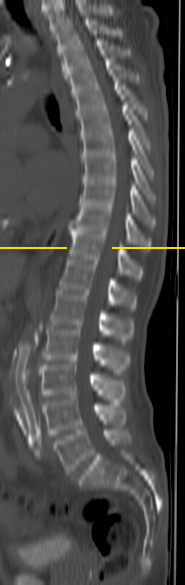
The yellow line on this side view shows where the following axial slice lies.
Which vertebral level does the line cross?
Level: T11.
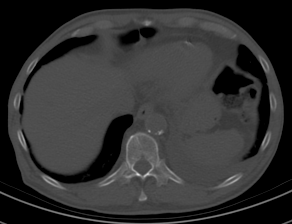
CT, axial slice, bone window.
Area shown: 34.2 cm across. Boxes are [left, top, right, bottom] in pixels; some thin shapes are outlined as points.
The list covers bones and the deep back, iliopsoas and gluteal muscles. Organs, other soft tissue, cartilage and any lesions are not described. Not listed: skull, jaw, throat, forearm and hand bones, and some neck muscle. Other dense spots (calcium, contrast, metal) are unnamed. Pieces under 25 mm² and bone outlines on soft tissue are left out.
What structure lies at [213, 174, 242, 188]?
Left rib 10.
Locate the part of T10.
At [139, 192, 146, 200].
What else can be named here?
Right rib 7: [27, 59, 37, 73]
T11: [118, 133, 167, 185]
Left rib 11: [160, 160, 182, 183]
Left paraspinal muscles: [147, 183, 197, 202]
Right rib 9: [17, 130, 25, 150]
Right rib 8: [14, 93, 20, 109]
Right rib 11: [98, 163, 125, 186]
Left rib 9: [261, 132, 270, 149]
Left rib 8: [270, 93, 275, 110]
Right paraspinal muscles: [88, 183, 138, 202]
Left rib 7: [259, 56, 269, 72]
Right rib 10: [41, 174, 64, 189]